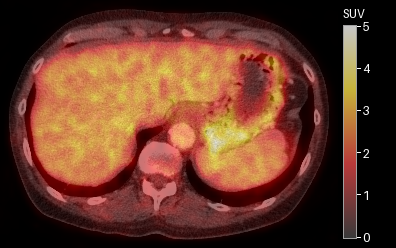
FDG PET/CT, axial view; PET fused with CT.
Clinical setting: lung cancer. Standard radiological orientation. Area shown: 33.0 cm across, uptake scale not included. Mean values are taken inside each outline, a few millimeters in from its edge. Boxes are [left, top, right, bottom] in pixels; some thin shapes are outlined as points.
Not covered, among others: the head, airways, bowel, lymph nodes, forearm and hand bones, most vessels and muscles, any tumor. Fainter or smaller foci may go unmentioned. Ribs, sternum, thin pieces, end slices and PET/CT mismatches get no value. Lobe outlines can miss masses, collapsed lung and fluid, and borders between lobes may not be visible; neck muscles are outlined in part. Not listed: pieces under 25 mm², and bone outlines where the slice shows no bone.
Level of the lung bases and upper abdomen.
Outlined structures:
Liver: [30, 41, 239, 184]; SUVmean 2.7
Left lower lobe: outline 310,89 311,136 300,166 282,190 246,205 227,205 196,190 187,173 187,163 191,164 192,171 202,183 222,192 249,191 280,177 292,165 298,151 304,126 301,110 309,99; SUVmean 0.8, well below the liver
Right lower lobe: outline 155,127 160,129 141,147 129,176 114,190 97,196 75,196 53,188 36,166 30,149 49,177 73,186 95,187 117,177 138,154 138,135 142,130 and [25, 89, 34, 142]
Spleen: [196, 129, 286, 190]; SUVmean 2.5, similar to the liver
Stomach: [182, 47, 283, 154]; SUVmean 2.3; in or next to it: peak SUV 4.8 in this picture
Aorta: [169, 123, 194, 148]; SUVmean 2.5, similar to the liver
Inferior vena cava: [135, 110, 154, 125]
Left deep back muscles: [162, 195, 221, 225]; SUVmean 0.9
Right deep back muscles: [96, 191, 151, 219]; SUVmean 0.9
Vertebrae (parts of two levels): [139, 143, 174, 171] and [142, 181, 149, 188] and [167, 183, 175, 189] and [144, 187, 174, 210]
Right ribs: [64, 34, 71, 42] and [33, 58, 43, 73] and [19, 100, 24, 114] and [24, 138, 31, 165] and [47, 187, 64, 200] and [89, 197, 105, 203]
Left ribs: [304, 64, 314, 80] and [313, 110, 318, 123] and [299, 154, 309, 174] and [255, 198, 274, 210] and [209, 203, 228, 210]